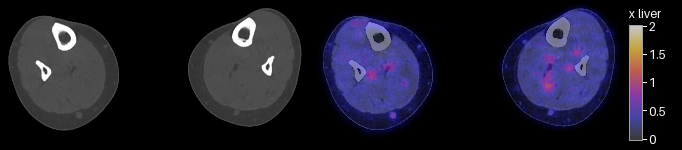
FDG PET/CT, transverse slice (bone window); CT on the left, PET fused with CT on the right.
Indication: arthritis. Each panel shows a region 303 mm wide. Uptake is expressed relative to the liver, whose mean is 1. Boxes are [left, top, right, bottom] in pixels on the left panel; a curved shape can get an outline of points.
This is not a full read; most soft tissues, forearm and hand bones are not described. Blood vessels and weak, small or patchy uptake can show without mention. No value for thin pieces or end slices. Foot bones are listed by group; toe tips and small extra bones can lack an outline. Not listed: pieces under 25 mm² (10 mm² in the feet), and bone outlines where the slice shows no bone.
Lower legs.
Left fibula: [262, 54, 275, 75]. Right fibula at [36, 59, 51, 81]. Left tibia, [233, 16, 256, 47], mean uptake 0.1 times the liver's. Right tibia [52, 22, 77, 50]: mean uptake 0.1 times the liver's.